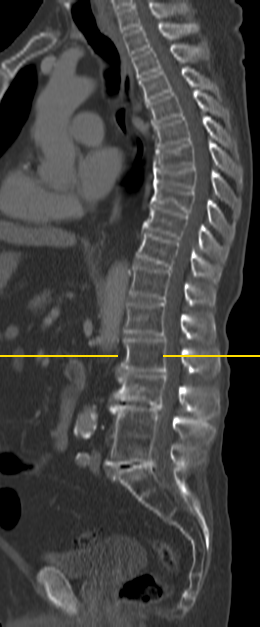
The yellow line on this side view shows where the following axial slice lies.
The slice is at L2.
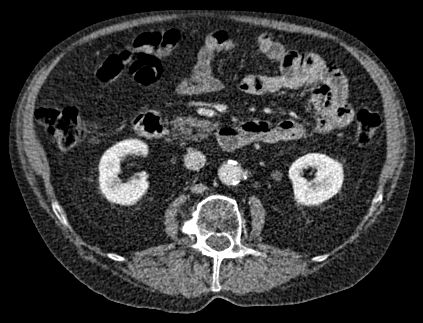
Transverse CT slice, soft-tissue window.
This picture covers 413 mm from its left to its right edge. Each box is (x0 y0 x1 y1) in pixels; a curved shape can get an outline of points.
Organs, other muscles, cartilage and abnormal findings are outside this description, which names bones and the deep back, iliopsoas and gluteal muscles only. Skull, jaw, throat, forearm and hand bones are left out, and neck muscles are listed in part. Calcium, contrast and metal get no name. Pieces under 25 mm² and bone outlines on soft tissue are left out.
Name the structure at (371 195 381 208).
Left 11th rib.
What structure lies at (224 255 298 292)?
Left deep back muscles.
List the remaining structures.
Left 12th rib: (313 255 327 260)
Right deep back muscles: (134 255 209 294)
Right psoas: (167 204 175 235)
Right 11th rib: (53 202 66 223)
L2 vertebra: outline 214,195 235,201 241,221 240,243 260,253 245,252 222,258 218,266 218,291 211,289 213,256 194,246 197,235 190,221 197,204
Right 12th rib: (108 253 123 260)
Left psoas: (250 198 263 237)